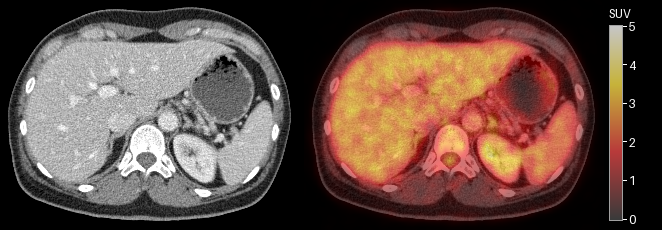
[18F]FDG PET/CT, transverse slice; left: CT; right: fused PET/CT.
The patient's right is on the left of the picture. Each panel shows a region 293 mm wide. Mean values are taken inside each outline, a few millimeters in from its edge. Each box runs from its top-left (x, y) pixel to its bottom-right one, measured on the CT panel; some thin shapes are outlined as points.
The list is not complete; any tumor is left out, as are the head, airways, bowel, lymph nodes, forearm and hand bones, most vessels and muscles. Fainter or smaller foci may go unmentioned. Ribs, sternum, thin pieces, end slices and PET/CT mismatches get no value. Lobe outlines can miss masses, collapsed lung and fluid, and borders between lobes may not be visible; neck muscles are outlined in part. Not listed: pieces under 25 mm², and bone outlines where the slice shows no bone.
The slice passes through the abdomen.
Structures:
Left adrenal gland: (183, 116) to (193, 127)
Right adrenal gland: (108, 133) to (124, 153)
Left kidney: (173, 134) to (215, 183); SUVmean about 3.0, similar to the liver
Liver: (25, 39) to (232, 181); SUVmean about 2.8
Spleen: (216, 102) to (272, 184); SUVmean about 2.3, below the liver
Stomach: (190, 53) to (253, 129); SUVmean about 1.1, well below the liver
Aorta: (157, 111) to (178, 130); SUVmean about 2.2, below the liver
Inferior vena cava: (108, 111) to (135, 132); SUVmean about 2.2, below the liver
Portal and splenic vein: (99, 85) to (118, 98) and (110, 68) to (118, 76)
Left deep back muscles: (150, 176) to (195, 204); SUVmean about 0.7
Right deep back muscles: (93, 174) to (141, 201); SUVmean about 0.8
Vertebra: (122, 125) to (170, 176); SUVmean about 2.7
Right ribs: (26, 77) to (33, 92) and (20, 120) to (25, 133) and (119, 154) to (128, 169) and (37, 164) to (50, 176) and (79, 185) to (92, 190)
Left ribs: (271, 85) to (278, 98) and (273, 125) to (278, 138) and (164, 157) to (174, 170) and (243, 167) to (258, 183) and (196, 190) to (210, 196)